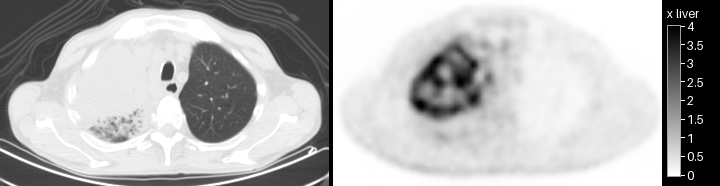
18F-FDG PET/CT, transverse slice (lung window); CT on the left, PET in inverted gray scale on the right.
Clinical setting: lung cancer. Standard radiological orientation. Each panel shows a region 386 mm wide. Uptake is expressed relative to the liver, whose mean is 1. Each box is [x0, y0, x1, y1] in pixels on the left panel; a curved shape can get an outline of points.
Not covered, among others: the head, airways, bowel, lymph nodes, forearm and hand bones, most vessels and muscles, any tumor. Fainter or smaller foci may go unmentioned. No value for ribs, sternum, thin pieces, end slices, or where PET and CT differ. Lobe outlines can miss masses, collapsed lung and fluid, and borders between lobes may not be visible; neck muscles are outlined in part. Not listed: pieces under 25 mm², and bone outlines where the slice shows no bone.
Thoracic level.
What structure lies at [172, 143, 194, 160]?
Left deep back muscles, mean uptake 0.5 times the liver's.
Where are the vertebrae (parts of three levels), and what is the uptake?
At [160, 97, 177, 107] and [157, 106, 181, 128] and [153, 133, 161, 136] and outline 152,135 165,139 181,136 169,149 169,163 167,165 165,163 164,148 151,137 and [137, 141, 150, 150]; mean uptake 0.8 times the liver's.
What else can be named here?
Sternum: [140, 15, 192, 33]
Left ribs: [210, 34, 218, 41] and [232, 50, 249, 66] and [257, 84, 264, 95] and [254, 105, 262, 120] and outline 240,134 245,137 233,146 213,150 202,150 184,136 204,145 210,145 228,141
Right ribs: [82, 50, 97, 67] and [68, 86, 74, 101] and [69, 111, 78, 123] and outline 149,132 131,147 110,151 96,148 82,137 82,134 87,134 104,143 119,144
Left upper lobe: [179, 42, 256, 142]; mean uptake 0.2 times the liver's
Right deep back muscles: [136, 145, 163, 164]; mean uptake 0.5 times the liver's
Right scapula: outline 46,119 52,122 55,131 66,143 78,148 94,160 105,163 94,167 91,166 90,160 85,154 62,142 50,127 39,127 36,124 36,121
Left scapula: outline 283,114 294,116 296,120 282,122 270,136 254,145 247,153 250,162 224,160 268,136
An area of increased uptake lies in the chest, right of the midline, covering [75, 36, 161, 121]; peak over 4 x liver, where the scale ends. Focal uptake in the chest, right of the midline, at [148, 43, 154, 48]: peak uptake 1.5 times the liver's mean.